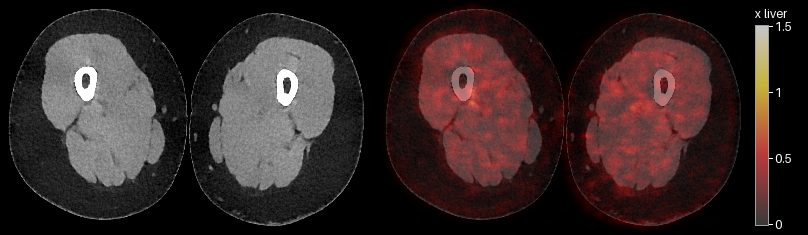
[18F]FDG PET/CT, axial slice; CT on the left, PET fused with CT on the right.
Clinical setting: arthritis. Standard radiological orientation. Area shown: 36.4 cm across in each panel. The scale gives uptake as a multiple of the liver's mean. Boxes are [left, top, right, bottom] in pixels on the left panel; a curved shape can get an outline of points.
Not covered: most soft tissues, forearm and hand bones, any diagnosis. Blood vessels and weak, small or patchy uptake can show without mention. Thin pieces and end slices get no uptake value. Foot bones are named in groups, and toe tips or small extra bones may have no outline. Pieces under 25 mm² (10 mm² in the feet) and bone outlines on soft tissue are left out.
Thigh level.
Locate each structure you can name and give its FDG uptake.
| Structure | Location | Uptake |
|---|---|---|
| left femur | [277, 68, 299, 105] | mean uptake 0.2 times the liver's |
| right femur | [74, 65, 96, 99] | mean uptake 0.2 times the liver's |